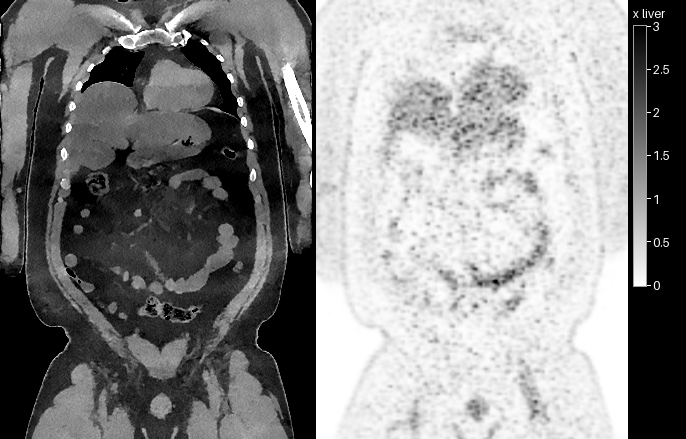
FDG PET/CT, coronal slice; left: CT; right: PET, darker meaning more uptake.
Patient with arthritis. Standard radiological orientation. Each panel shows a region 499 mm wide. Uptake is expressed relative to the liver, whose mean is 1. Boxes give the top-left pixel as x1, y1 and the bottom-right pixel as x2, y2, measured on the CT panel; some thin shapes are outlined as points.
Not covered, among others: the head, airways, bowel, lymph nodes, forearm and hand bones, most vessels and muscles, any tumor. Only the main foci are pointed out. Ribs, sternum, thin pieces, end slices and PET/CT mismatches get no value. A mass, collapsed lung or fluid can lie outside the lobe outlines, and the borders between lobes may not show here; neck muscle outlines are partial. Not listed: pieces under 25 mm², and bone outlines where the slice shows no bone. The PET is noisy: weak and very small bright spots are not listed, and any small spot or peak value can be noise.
The plane lies in the front part of the trunk.
Anatomy and uptake:
Gallbladder: x1=85 y1=143 x2=114 y2=168; mean uptake 0.2 times the liver's
Liver: x1=73 y1=81 x2=197 y2=170; mean uptake on this slice 0.9 times the whole liver's mean
Right middle lobe: outline 103,60 111,65 117,74 134,69 132,70 131,84 119,82 116,79 103,78 95,80 81,89 82,84 89,78 93,65 101,63; mean uptake 0.3 times the liver's
Left upper lobe: outline 188,41 201,41 209,52 220,60 221,69 228,76 231,92 237,100 235,113 219,107 224,100 219,86 206,70 187,57 182,46; mean uptake 0.2 times the liver's
Right upper lobe: x1=104 y1=49 x2=142 y2=73; mean uptake 0.2 times the liver's
Pancreas: x1=147 y1=169 x2=153 y2=173 and x1=156 y1=165 x2=160 y2=168
Stomach: outline 198,118 205,120 210,129 209,138 198,153 187,155 186,157 166,157 155,160 150,164 135,165 130,162 129,156 135,150 167,146 174,143 180,136 193,131 196,128 196,120; mean uptake 0.6 times the liver's
Myocardium: x1=173 y1=69 x2=213 y2=108; mean uptake 0.7 times the liver's
Left ventricle: x1=182 y1=74 x2=208 y2=103; mean uptake 1.1 times the liver's
Right ventricle: x1=143 y1=60 x2=182 y2=112; mean uptake 1.0 times the liver's
Left clavicle: x1=165 y1=9 x2=188 y2=33
Right clavicle: outline 118,15 122,16 124,19 128,19 133,24 139,25 137,32 132,33 132,31 122,22
Left humerus: outline 285,60 288,60 294,71 296,82 307,106 311,131 310,143 301,128 295,110 292,108 285,79 283,78 282,65 and x1=311 y1=173 x2=311 y2=187; mean uptake 0.3 times the liver's
Sternum: x1=135 y1=29 x2=170 y2=45
Right ribs: x1=118 y1=35 x2=126 y2=47 and x1=102 y1=46 x2=109 y2=53 and x1=87 y1=64 x2=93 y2=70 and x1=76 y1=81 x2=81 y2=89 and x1=69 y1=103 x2=74 y2=110 and x1=65 y1=123 x2=70 y2=132 and x1=61 y1=149 x2=65 y2=159
Left ribs: x1=170 y1=30 x2=190 y2=45 and x1=200 y1=39 x2=207 y2=44 and x1=216 y1=55 x2=223 y2=60 and x1=227 y1=74 x2=232 y2=82 and x1=237 y1=98 x2=242 y2=105 and x1=241 y1=118 x2=246 y2=125 and x1=247 y1=139 x2=252 y2=148 and x1=250 y1=169 x2=255 y2=180
There is also increased uptake at x1=189 y1=270 x2=198 y2=278 and x1=175 y1=279 x2=182 y2=284 (brightest of these: peak above 3 times the liver's mean, the top of the scale), outside the named organs.